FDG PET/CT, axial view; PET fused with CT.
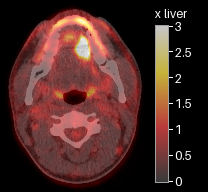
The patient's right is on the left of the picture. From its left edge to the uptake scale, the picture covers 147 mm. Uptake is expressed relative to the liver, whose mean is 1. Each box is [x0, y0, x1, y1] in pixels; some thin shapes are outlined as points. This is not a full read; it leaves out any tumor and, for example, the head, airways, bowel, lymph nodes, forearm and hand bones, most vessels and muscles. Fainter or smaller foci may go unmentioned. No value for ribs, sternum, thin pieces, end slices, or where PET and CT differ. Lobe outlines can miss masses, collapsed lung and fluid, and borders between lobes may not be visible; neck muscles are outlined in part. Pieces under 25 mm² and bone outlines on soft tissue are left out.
Level of the upper cervical spine.
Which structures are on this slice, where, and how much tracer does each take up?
| Structure | Location | Uptake |
|---|---|---|
| cervical vertebra | [51, 111, 99, 147] | mean uptake 0.8 times the liver's |
There is a focus of increased uptake at the level of the upper neck, over 4 cm in front of the spine, near the midline (peak over 3 x liver, where the scale ends), at [74, 34, 90, 60]. Focal uptake at the level of the upper neck, over 4 cm in front of the spine, near the midline, at [50, 17, 103, 51]: peak uptake 2.7 times the liver's mean. A focus of increased uptake lies at the level of the upper neck, left of the midline, in front of the spine, at [86, 87, 94, 96]; peak uptake 1.9 times the liver's mean. Focal uptake at the level of the upper neck, right of the midline, in front of the spine, at [55, 91, 62, 97]: peak uptake 1.8 times the liver's mean. A focus of increased uptake lies at the level of the upper neck, over 4 cm in front of the spine, near the midline, at [64, 33, 73, 40]; peak uptake 1.7 times the liver's mean.